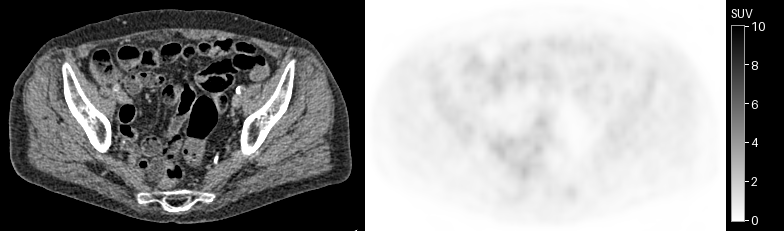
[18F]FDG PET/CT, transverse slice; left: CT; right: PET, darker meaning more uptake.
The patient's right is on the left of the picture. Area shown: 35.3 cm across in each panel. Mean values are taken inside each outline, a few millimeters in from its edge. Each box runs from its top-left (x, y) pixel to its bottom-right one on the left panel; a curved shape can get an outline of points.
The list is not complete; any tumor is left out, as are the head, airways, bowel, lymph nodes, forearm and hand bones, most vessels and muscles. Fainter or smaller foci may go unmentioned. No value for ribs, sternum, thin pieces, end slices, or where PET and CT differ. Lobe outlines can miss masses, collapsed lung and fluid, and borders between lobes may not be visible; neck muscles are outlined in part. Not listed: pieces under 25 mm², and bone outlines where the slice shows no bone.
The slice passes through the pelvis.
Outlined structures:
Left external iliac artery: (236, 85) to (244, 93)
Right external iliac artery: (112, 84) to (120, 90)
Left external iliac vein: (232, 94) to (240, 107)
Right external iliac vein: (116, 91) to (127, 103)
Left gluteus maximus: outline (318, 145) (326, 147) (329, 153) (329, 163) (324, 169) (272, 184) (235, 201) (224, 200) (228, 191) (244, 179) (265, 168) (292, 161); mean SUV 0.5
Right gluteus maximus: outline (31, 133) (40, 136) (67, 161) (83, 165) (129, 191) (135, 204) (128, 206) (36, 166) (28, 155) (28, 136); mean SUV 0.5
Left gluteus medius: outline (313, 74) (323, 79) (328, 93) (328, 126) (306, 149) (261, 163) (259, 159) (282, 131) (300, 121) (309, 110) (309, 84); mean SUV 0.8
Right gluteus medius: outline (36, 71) (44, 73) (47, 107) (58, 123) (77, 139) (87, 158) (73, 157) (48, 143) (31, 123) (27, 85); mean SUV 0.7
Left gluteus minimus: outline (302, 67) (311, 71) (303, 109) (286, 129) (270, 137) (270, 128) (292, 103) (296, 73); mean SUV 0.8
Right gluteus minimus: outline (50, 68) (58, 71) (64, 103) (83, 128) (84, 140) (68, 129) (51, 104) (48, 93); mean SUV 0.7
Left iliopsoas muscle: outline (284, 59) (288, 59) (288, 64) (271, 95) (258, 109) (247, 112) (241, 104) (242, 91) (248, 85) (268, 81); mean SUV 0.8
Right iliopsoas muscle: outline (68, 59) (72, 59) (91, 84) (111, 91) (114, 96) (111, 112) (102, 113) (88, 100); mean SUV 0.8
Left iliac bone: outline (291, 61) (294, 61) (293, 86) (287, 109) (259, 148) (245, 154) (242, 151) (243, 124) (248, 116) (271, 99); mean SUV 1.2
Right iliac bone: (62, 63) to (110, 152); mean SUV 1.3
Sacrum: (137, 190) to (215, 211); mean SUV 0.7